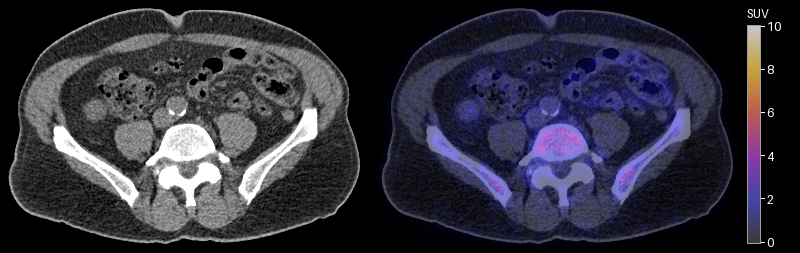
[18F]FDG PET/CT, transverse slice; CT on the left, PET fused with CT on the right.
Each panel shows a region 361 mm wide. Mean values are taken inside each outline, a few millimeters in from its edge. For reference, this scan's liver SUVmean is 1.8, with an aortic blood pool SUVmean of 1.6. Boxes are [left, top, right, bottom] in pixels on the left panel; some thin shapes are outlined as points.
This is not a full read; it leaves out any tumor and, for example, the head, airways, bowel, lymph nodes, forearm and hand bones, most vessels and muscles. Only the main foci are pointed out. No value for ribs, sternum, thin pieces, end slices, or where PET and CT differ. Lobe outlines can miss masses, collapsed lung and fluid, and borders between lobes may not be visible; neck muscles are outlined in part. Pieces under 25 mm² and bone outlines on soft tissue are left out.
Lower abdomen, at the iliac crests.
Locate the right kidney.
At [85, 100, 104, 120].
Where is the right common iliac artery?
At [169, 101, 178, 113].
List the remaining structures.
Left common iliac artery: [180, 101, 187, 114]
Left ilium: outline 306,107 316,109 315,137 302,140 283,154 268,169 248,203 239,191 246,169 275,151 294,133; SUVmean about 2.0
Right psoas: [114, 121, 153, 157]; SUVmean about 0.8
Left psoas: [217, 114, 253, 151]; SUVmean about 0.8
Right gluteus medius: outline 66,157 81,161 99,172 113,186 114,193 109,194 69,170 63,162; SUVmean about 0.7
Left deep back muscles: [197, 184, 241, 225]; SUVmean about 0.6
Vertebra: [146, 124, 213, 165] and [219, 154, 227, 162] and outline 200,168 207,169 216,180 211,182 206,179 194,186 194,205 186,203 188,198 184,188 176,183 170,187 163,185 171,172 176,171 183,180 191,180 197,176; SUVmean about 3.0
Right ilium: outline 55,124 64,126 74,142 88,154 133,183 138,196 131,207 99,171 58,150 54,143; SUVmean about 2.1
Left gluteus medius: [265, 143, 308, 187]; SUVmean about 0.4
Right deep back muscles: [139, 183, 185, 227]; SUVmean about 0.7
Inferior vena cava: [152, 109, 173, 126]; SUVmean about 1.2, below the liver